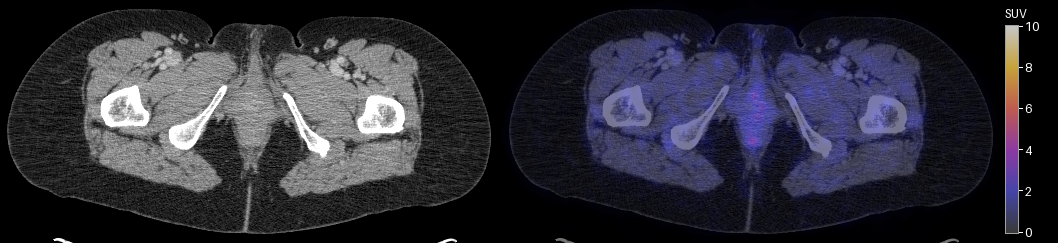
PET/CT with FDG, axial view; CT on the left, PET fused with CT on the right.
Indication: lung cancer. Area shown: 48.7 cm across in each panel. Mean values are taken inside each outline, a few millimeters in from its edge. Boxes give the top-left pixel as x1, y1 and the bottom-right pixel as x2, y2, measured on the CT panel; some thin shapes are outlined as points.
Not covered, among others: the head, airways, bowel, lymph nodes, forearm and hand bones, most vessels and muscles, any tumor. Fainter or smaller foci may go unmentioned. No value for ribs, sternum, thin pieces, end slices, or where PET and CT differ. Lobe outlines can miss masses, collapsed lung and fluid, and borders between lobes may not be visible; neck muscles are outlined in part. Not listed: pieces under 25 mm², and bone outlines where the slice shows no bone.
Pelvis.
Left gluteus maximus, x1=286 y1=142 x2=413 y2=195, SUVmean 0.7. The right gluteus maximus is at x1=91 y1=131 x2=216 y2=188, SUVmean 0.7. The left iliopsoas is at x1=358 y1=86 x2=364 y2=91. The right iliopsoas is at x1=140 y1=79 x2=145 y2=87. The left inferior pubic (ischiopubic) ramus and ischium are at outline 284,92 293,99 308,128 327,140 325,155 321,156 308,147 283,98, SUVmean 0.9. Right inferior pubic (ischiopubic) ramus and ischium, outline 221,86 225,86 222,98 194,144 188,148 172,144 169,129 196,119 211,104, SUVmean 0.9. Left femur, x1=358 y1=95 x2=404 y2=133, SUVmean 1.1. Right femur x1=100 y1=86 x2=148 y2=126: SUVmean 1.0.